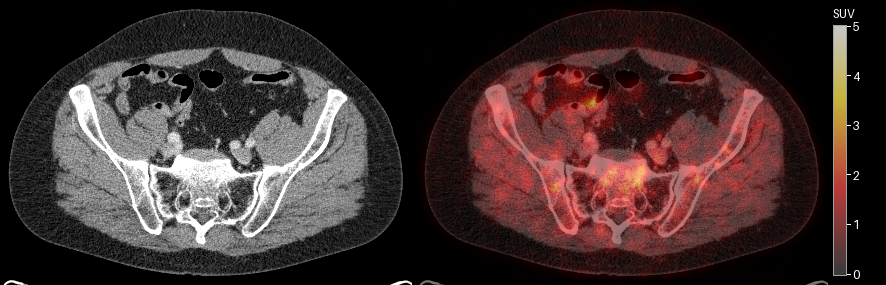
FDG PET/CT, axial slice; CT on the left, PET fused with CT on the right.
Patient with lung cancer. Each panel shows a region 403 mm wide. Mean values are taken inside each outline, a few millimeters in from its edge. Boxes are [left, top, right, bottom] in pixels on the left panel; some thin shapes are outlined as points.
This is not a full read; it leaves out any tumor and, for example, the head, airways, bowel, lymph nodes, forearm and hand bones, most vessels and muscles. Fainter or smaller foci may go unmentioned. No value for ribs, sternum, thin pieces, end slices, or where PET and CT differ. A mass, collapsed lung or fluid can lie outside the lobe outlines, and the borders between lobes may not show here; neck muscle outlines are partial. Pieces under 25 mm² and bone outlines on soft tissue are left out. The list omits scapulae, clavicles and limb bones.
The slice passes through the pelvis.
Left iliac artery at [246, 138, 254, 147]. Right iliac artery: [167, 132, 178, 142]. The left iliac vein is at [233, 148, 251, 163]. Right iliac vein: [161, 143, 175, 156]. Left deep back muscles [209, 228, 235, 250]: SUVmean about 0.8. Right deep back muscles [164, 223, 194, 247]: SUVmean about 1.1. The left gluteus maximus is at [256, 186, 360, 247], SUVmean about 0.6. Right gluteus maximus [56, 174, 140, 242]: SUVmean about 0.8. Left gluteus medius, outline 353,115 362,120 365,129 365,160 360,173 284,203 284,195 296,178 325,163 343,147, SUVmean about 1.0. The right gluteus medius is at [52, 120, 126, 197], SUVmean about 1.1. Left gluteus minimus, outline 343,108 346,111 346,125 342,142 331,156 322,162 313,163 329,143 336,115, SUVmean about 1.4. Right gluteus minimus at outline 70,108 74,112 75,120 81,130 88,135 98,151 90,148 76,136 70,119. The left iliopsoas is at [253, 97, 326, 163], SUVmean about 0.8. Right iliopsoas [96, 103, 166, 157]: SUVmean about 0.9. Left hip bone, outline 329,89 342,92 346,100 332,120 325,148 288,181 268,224 252,236 246,236 243,228 258,205 259,172 267,166 282,166 301,153 326,110, SUVmean about 1.3. Right hip bone outline 78,84 88,86 98,127 109,145 129,160 142,160 148,164 148,190 155,213 162,221 160,233 150,233 144,228 133,208 126,178 79,125 75,104 69,94 70,89: SUVmean about 1.4. Sacrum, [150, 155, 260, 244], SUVmean about 1.4.